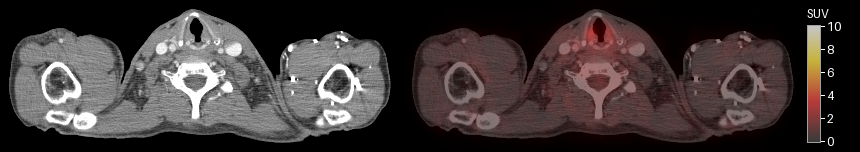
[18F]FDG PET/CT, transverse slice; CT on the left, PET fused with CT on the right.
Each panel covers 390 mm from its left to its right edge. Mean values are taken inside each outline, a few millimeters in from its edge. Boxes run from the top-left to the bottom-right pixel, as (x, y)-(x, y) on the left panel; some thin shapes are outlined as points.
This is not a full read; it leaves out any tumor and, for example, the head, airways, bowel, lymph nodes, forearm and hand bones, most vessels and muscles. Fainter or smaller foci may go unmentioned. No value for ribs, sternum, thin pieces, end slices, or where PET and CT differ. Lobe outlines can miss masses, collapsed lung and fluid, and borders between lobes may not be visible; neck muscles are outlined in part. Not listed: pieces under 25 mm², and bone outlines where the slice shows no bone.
The slice passes through the lower neck.
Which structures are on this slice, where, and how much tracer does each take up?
| Structure | Location | Uptake |
|---|---|---|
| right thyroid lobe | (171, 37)-(175, 43) | - |
| left deep back muscles (part) | (203, 100)-(225, 121) | SUVmean 0.8 |
| right deep back muscles (part) | (163, 94)-(188, 118) | SUVmean 0.8 |
| right clavicle | (73, 113)-(96, 128) | - |
| left humerus | (318, 64)-(358, 108) | SUVmean 0.4 |
| right humerus | (41, 62)-(80, 106) | SUVmean 0.4 |
| left scapula | (324, 107)-(350, 124) | SUVmean 0.5 |
| right scapula | (46, 107)-(72, 123) | SUVmean 0.6 |
| vertebrae (parts of two levels) | outline (198, 62) (205, 63) (212, 72) (224, 71) (224, 74) (217, 76) (214, 79) (216, 84) (202, 95) (197, 116) (192, 118) (191, 97) (175, 87) (163, 71) (174, 74) (183, 63) and (220, 82)-(231, 91) | - |
There is a focus of increased uptake in the lower neck, near the midline, in front of the spine (peak SUV 3.3 in this picture), at (183, 29)-(191, 40).